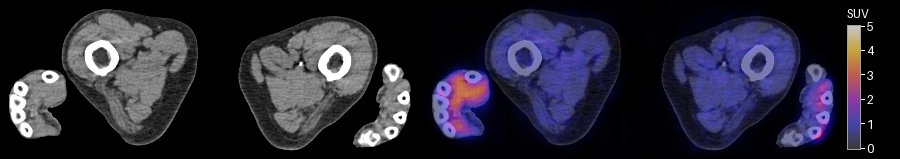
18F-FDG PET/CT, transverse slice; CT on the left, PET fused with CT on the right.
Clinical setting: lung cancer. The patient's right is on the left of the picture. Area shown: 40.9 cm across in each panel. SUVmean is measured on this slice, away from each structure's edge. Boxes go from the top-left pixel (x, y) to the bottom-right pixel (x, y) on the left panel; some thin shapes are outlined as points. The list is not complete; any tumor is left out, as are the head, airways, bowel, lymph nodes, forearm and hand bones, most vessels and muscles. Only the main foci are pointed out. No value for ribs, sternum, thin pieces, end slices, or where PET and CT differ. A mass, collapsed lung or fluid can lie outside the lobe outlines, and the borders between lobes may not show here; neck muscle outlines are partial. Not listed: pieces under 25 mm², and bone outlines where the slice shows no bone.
Level of the upper thighs, below the pelvic bones.
[{"structure": "left femur", "location": "(318, 45) to (350, 80)", "uptake": "SUVmean 0.5"}, {"structure": "right femur", "location": "(85, 40) to (118, 75)", "uptake": "SUVmean 0.6"}]